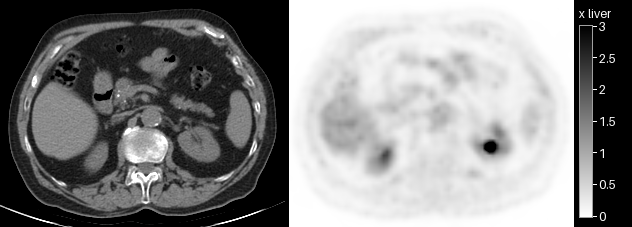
18F-FDG PET/CT, axial slice; left: CT; right: PET, darker meaning more uptake.
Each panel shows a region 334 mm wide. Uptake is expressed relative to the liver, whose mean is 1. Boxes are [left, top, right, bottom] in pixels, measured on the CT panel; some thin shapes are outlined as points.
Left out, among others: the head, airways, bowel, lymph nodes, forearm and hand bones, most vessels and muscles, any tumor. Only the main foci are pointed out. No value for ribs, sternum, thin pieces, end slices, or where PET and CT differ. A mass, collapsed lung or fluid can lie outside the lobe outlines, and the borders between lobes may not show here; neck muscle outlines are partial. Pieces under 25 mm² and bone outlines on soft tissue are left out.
Abdomen.
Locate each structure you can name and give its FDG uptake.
Left kidney [178, 126, 219, 162]: mean uptake 1.9 times the liver's. The right kidney is at [85, 142, 107, 169], mean uptake 1.7 times the liver's. The liver is at [32, 82, 97, 159], here 0.8 times the whole liver's mean. Pancreas [170, 94, 214, 116] and [115, 78, 134, 105]: mean uptake 0.5 times the liver's. Spleen [225, 91, 251, 146]: mean uptake 0.5 times the liver's. Aorta [140, 106, 160, 126]: mean uptake 0.9 times the liver's. Inferior vena cava at [117, 111, 127, 117]. The portal and splenic vein is at [129, 85, 156, 95]. The left deep back muscles are at [151, 179, 209, 205], mean uptake 0.3 times the liver's. Right deep back muscles, [78, 183, 139, 208], mean uptake 0.3 times the liver's. The right psoas is at [119, 154, 122, 163]. Vertebrae (parts of two levels) at [126, 133, 166, 162] and [125, 167, 134, 184] and [133, 173, 157, 202]. Right ribs at [25, 138, 30, 151] and [54, 179, 64, 185]. Left ribs at [247, 77, 253, 85] and [255, 102, 259, 111] and [249, 142, 256, 155] and [215, 173, 232, 181].
Increased uptake in or close to the left kidney lies at [194, 140, 208, 153]; peak above 3 times the liver's mean, the top of the scale. On PET there is increased uptake at [94, 152, 98, 158], in or next to the right kidney (peak uptake 2.2 times the liver's mean).